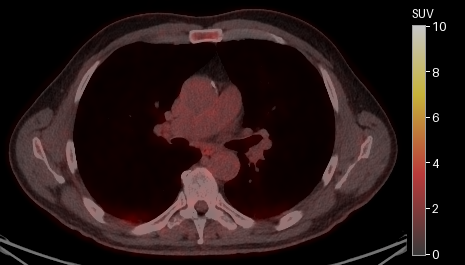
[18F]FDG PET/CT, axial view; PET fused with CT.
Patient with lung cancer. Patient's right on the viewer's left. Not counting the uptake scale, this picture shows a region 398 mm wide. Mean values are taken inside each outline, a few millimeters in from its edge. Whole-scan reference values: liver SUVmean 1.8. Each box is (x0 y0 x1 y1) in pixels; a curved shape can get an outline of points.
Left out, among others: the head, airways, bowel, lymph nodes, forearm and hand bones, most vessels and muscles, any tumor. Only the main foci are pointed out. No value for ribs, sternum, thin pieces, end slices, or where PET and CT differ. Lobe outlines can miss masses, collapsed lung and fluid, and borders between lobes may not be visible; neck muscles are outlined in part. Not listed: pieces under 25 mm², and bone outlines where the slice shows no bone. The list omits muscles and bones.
Thoracic level.
On this slice:
- Left lower lobe: (225 154 303 219); SUVmean 0.6, well below the liver
- Right lower lobe: (90 144 200 222); SUVmean 0.5, well below the liver
- Left upper lobe: (218 40 334 196); SUVmean 0.3, well below the liver
- Right upper lobe: (74 43 215 190); SUVmean 0.3, well below the liver
- Aorta: (181 75 217 108) and (210 151 240 180); SUVmean 1.4, below the liver
- Pulmonary artery: (166 86 241 137) and (255 145 265 158); SUVmean 1.5, below the liver